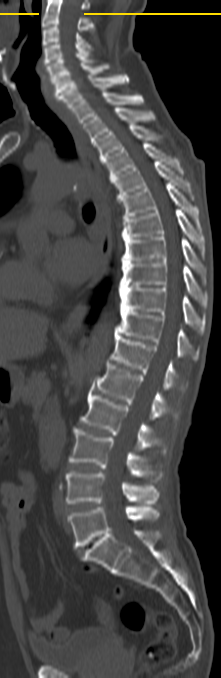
The yellow line on this side view shows where the following axial slice lies.
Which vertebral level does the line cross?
The line runs through the body of C2.
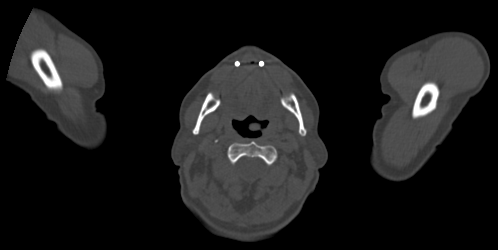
Transverse CT slice, bone window.
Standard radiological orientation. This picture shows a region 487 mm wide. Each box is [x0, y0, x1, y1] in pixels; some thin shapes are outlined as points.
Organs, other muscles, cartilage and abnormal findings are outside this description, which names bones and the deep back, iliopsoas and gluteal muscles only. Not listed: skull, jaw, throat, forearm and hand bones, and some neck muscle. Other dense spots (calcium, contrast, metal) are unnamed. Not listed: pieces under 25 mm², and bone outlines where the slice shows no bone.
[{"structure": "C2 vertebra", "location": "[227, 142, 277, 164]"}, {"structure": "left humerus", "location": "[412, 80, 439, 118]"}, {"structure": "right humerus", "location": "[30, 48, 62, 91]"}]